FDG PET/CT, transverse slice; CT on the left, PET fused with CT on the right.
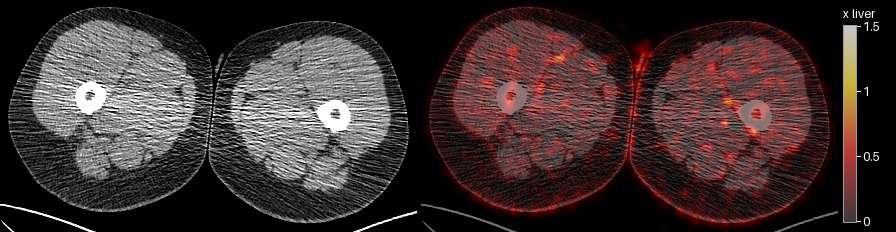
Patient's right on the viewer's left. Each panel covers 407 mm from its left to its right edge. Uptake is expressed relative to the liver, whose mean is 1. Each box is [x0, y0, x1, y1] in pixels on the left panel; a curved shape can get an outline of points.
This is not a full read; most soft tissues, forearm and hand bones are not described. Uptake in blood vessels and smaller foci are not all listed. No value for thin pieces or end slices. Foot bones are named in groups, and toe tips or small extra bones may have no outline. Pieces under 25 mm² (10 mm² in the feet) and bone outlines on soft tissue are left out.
Thigh level.
The left gluteus maximus is at [318, 158, 337, 180]. Left femur [317, 99, 350, 131]: mean uptake 0.2 times the liver's. Right femur, [75, 81, 106, 113], mean uptake 0.3 times the liver's.